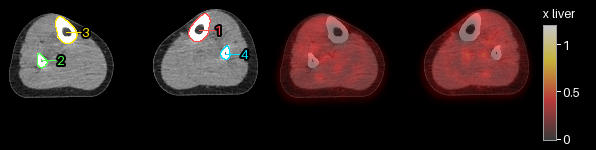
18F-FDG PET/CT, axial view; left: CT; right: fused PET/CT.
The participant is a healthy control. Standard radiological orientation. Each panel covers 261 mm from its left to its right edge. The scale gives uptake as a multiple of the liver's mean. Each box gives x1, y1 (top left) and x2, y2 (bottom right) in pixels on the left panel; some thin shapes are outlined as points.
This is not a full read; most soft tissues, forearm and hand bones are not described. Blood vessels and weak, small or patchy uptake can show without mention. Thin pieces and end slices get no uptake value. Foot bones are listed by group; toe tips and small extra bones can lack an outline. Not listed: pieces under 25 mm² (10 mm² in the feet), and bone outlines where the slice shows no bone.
Lower legs.
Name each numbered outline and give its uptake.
1: left tibia, mean uptake 0.1 times the liver's
2: right fibula
3: right tibia, mean uptake 0.1 times the liver's
4: left fibula